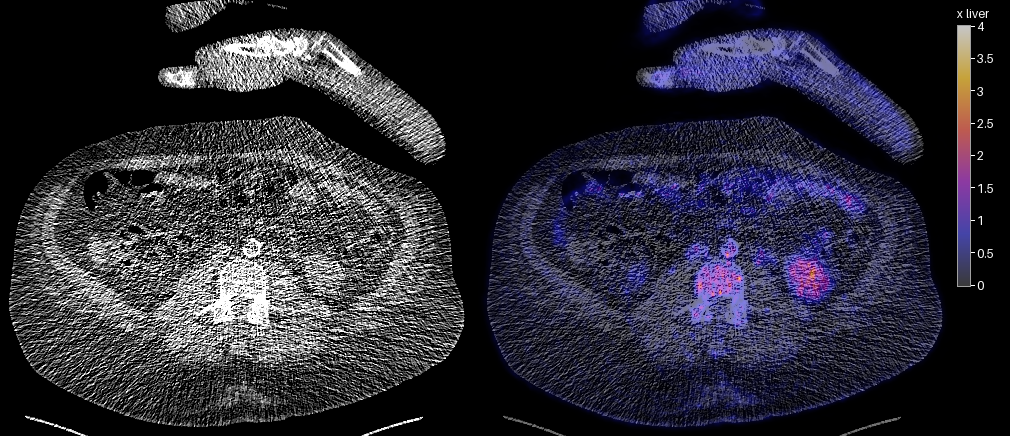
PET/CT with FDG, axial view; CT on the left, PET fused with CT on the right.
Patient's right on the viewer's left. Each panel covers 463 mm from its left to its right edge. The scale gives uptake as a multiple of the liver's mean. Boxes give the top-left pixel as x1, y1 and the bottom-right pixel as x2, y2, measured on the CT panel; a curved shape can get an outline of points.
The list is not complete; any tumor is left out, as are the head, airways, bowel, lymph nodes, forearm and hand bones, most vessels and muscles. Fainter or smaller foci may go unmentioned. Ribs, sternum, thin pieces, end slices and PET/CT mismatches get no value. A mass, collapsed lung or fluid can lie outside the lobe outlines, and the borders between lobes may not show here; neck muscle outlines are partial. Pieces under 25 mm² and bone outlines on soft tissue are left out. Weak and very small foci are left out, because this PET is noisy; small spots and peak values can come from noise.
The slice passes through the abdomen.
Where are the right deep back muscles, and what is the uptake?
At x1=168 y1=318 x2=233 y2=363; mean uptake 0.2 times the liver's.
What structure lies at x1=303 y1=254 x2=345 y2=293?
Left kidney, mean uptake 1.5 times the liver's.
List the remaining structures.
Left deep back muscles: x1=248 y1=315 x2=320 y2=363; mean uptake 0.2 times the liver's
Vertebrae (parts of two levels): x1=197 y1=259 x2=275 y2=325 and x1=224 y1=310 x2=233 y2=320 and x1=248 y1=312 x2=255 y2=323; mean uptake 1.3 times the liver's
Aorta: x1=241 y1=239 x2=260 y2=258; mean uptake 1.0 times the liver's
Inferior vena cava: x1=212 y1=245 x2=228 y2=258
Right kidney: x1=154 y1=274 x2=165 y2=284
Right psoas: x1=174 y1=264 x2=215 y2=306; mean uptake 0.2 times the liver's
Liver: x1=86 y1=234 x2=108 y2=272
Left psoas: x1=268 y1=263 x2=298 y2=302; mean uptake 0.2 times the liver's
On PET there is increased uptake at x1=331 y1=268 x2=336 y2=279, in or next to the left kidney (peak uptake 3.0 times the liver's mean).